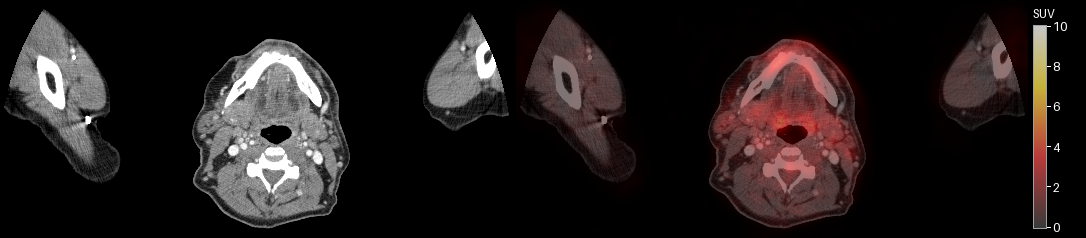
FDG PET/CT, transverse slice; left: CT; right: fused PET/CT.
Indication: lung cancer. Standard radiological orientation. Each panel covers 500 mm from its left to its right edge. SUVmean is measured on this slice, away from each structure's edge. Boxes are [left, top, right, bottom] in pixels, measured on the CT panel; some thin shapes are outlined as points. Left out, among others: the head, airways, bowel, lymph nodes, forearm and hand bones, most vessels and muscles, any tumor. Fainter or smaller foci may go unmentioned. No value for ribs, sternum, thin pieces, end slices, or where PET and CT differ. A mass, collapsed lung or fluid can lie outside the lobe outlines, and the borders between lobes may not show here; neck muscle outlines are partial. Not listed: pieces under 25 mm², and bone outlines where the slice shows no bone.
Level of the middle cervical spine.
Outlined structures:
Left humerus: [476, 42, 495, 78]; mean SUV 0.9
Right humerus: [37, 55, 64, 108]; mean SUV 0.4
Cervical vertebrae (parts of two levels): [266, 147, 283, 154] and outline 261,155 271,163 277,163 284,155 287,156 287,165 297,166 297,177 286,177 274,188 286,170 261,168 260,172 270,186 269,191 259,175 248,174 248,164 259,163
A focus of increased uptake lies at the level of the middle of the neck, near the midline, in front of the spine, at [257, 112, 273, 129]; SUV up to 4.3 here. Focal uptake at the level of the middle of the neck, left of the midline, in front of the spine, at [282, 116, 300, 131]: SUV up to 4.1 here. Focal uptake at the level of the middle of the neck, over 4 cm in front of the spine, near the midline, at [254, 52, 272, 71]: SUV up to 4.0 here.